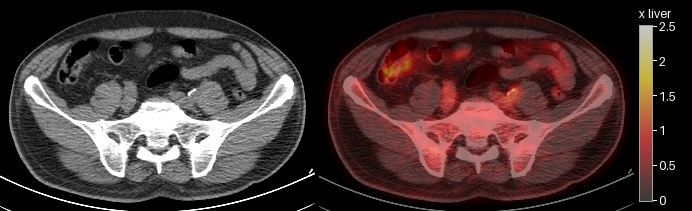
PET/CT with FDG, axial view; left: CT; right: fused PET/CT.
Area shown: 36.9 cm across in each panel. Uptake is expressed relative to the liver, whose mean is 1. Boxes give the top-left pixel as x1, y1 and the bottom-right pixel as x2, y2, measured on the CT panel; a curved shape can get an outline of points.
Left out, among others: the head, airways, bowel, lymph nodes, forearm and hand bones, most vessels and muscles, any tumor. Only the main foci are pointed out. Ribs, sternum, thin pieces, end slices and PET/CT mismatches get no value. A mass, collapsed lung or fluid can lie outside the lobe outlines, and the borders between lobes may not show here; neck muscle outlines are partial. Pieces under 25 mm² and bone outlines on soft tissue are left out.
Pelvic level.
| Structure | Location | Uptake |
|---|---|---|
| left iliac artery | x1=189 y1=89 x2=197 y2=96 | - |
| right iliac artery | x1=124 y1=82 x2=134 y2=95 | - |
| left iliac vein | x1=171 y1=91 x2=194 y2=108 | - |
| right iliac vein | x1=121 y1=95 x2=134 y2=109 | - |
| left deep back muscles | x1=164 y1=159 x2=188 y2=181 | mean uptake 0.4 times the liver's |
| right deep back muscles | x1=127 y1=160 x2=153 y2=180 | mean uptake 0.3 times the liver's |
| left gluteus maximus | x1=212 y1=154 x2=255 y2=180 | mean uptake 0.2 times the liver's |
| right gluteus maximus | x1=57 y1=151 x2=105 y2=181 | mean uptake 0.3 times the liver's |
| left gluteus medius | x1=221 y1=102 x2=289 y2=154 | mean uptake 0.2 times the liver's |
| right gluteus medius | outline 31,100 89,138 95,145 96,152 92,155 80,153 51,139 36,121 29,106 | mean uptake 0.3 times the liver's |
| left iliopsoas | x1=196 y1=82 x2=271 y2=120 | mean uptake 0.3 times the liver's |
| right iliopsoas | x1=51 y1=82 x2=121 y2=120 | mean uptake 0.3 times the liver's |
| left ilium | outline 284,75 292,81 292,94 279,106 231,130 217,148 210,169 203,175 194,176 191,155 196,146 213,132 217,122 234,123 253,113 269,97 | mean uptake 0.6 times the liver's |
| right ilium | outline 31,76 38,80 48,97 60,109 75,119 94,123 101,121 100,129 126,156 122,176 117,176 106,168 96,144 86,131 34,100 24,86 | mean uptake 0.8 times the liver's |
| sacrum | x1=101 y1=101 x2=215 y2=152 and outline 173,147 176,147 178,155 175,158 162,161 159,172 154,161 138,156 141,148 153,156 160,157 | mean uptake 0.7 times the liver's |